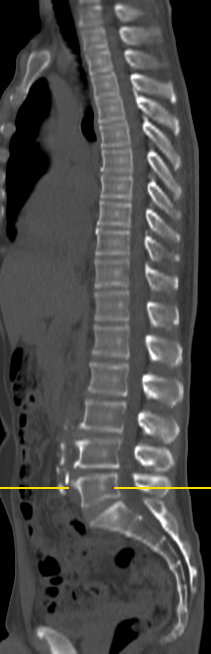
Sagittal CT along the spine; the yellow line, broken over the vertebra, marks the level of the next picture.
The line runs through the body of L5.
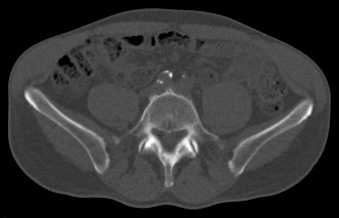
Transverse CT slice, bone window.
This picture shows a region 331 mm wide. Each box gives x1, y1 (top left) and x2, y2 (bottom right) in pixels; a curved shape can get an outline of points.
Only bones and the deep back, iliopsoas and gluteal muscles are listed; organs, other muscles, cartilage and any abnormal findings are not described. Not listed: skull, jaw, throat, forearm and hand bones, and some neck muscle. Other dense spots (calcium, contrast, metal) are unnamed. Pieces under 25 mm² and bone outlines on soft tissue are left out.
L5 vertebra: outline 169,89 191,101 203,128 217,139 200,140 191,135 188,142 194,157 184,156 173,164 173,183 166,186 160,158 153,152 143,151 149,135 146,132 139,135 127,132 141,119 151,102 149,98. Left ilium: outline 308,96 313,101 310,115 261,145 242,172 234,176 227,163 234,156 237,144 279,121. Right ilium: outline 27,86 39,89 57,109 103,138 110,160 103,174 97,172 86,149 73,135 27,102 24,97. Sacrum at x1=114 y1=135 x2=120 y2=143. Left deep back muscles: x1=177 y1=160 x2=226 y2=199. Right deep back muscles: x1=111 y1=150 x2=162 y2=197. Left gluteus medius at outline 295,127 300,127 300,132 290,148 257,168 249,166 266,144. The right gluteus medius is at outline 35,115 45,116 68,133 82,147 88,165 81,168 64,156 38,128. Left psoas: x1=201 y1=83 x2=248 y2=128. The left iliacus is at x1=243 y1=123 x2=263 y2=134. Right psoas at x1=89 y1=84 x2=139 y2=123. Right iliacus: x1=61 y1=107 x2=94 y2=125.